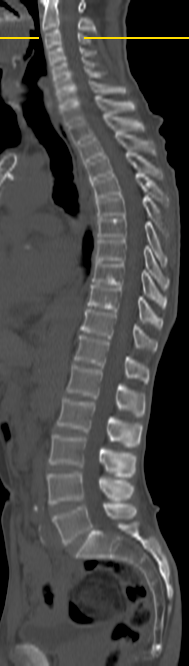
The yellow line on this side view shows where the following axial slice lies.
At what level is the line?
The slice is at C3.
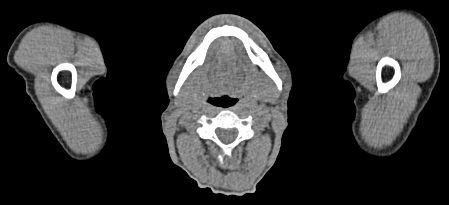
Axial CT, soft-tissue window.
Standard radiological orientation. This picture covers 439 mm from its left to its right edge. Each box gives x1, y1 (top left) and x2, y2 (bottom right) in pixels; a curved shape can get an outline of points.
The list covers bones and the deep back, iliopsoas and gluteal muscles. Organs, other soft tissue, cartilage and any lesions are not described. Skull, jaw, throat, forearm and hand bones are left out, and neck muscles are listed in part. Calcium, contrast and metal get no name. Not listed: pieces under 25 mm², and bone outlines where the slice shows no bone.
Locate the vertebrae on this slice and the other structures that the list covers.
| Structure | Location |
|---|---|
| C3 vertebra | x1=198 y1=110 x2=252 y2=154 |
| left humerus | x1=376 y1=57 x2=400 y2=93 |
| right humerus | x1=51 y1=63 x2=76 y2=98 |